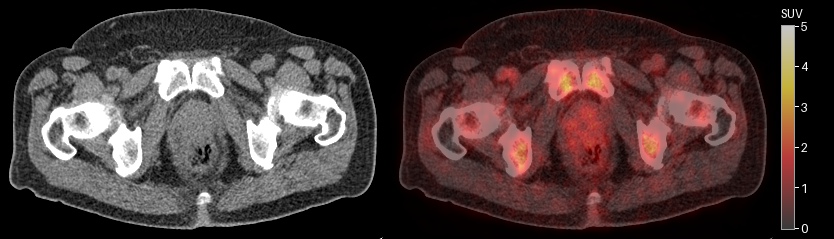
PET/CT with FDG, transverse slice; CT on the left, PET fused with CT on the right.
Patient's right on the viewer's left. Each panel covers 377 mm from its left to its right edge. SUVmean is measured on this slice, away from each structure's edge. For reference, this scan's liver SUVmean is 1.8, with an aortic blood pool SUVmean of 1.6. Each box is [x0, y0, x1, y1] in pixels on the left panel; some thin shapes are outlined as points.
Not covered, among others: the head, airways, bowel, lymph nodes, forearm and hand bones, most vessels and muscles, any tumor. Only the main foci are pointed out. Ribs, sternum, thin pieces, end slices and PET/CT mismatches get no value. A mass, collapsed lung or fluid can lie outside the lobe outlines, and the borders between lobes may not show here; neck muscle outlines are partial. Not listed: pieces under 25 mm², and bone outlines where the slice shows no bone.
The slice passes through the pelvis.
Outlined structures:
Left femoral artery: [263, 55, 274, 67]
Right femoral artery: [106, 67, 116, 78]
Left femoral vein: [251, 59, 263, 72]
Right femoral vein: [117, 68, 128, 78]
Left gluteus maximus: [221, 142, 350, 209]; SUVmean about 0.5
Right gluteus maximus: [37, 156, 180, 214]; SUVmean about 0.5
Left iliopsoas: [277, 62, 311, 89]; SUVmean about 0.7
Right iliopsoas: [75, 73, 103, 95]; SUVmean about 0.6
Left ischium: [246, 119, 279, 169]; SUVmean about 1.7
Left pubic bone: [192, 58, 223, 97]; SUVmean about 2.3
Right ischium: [109, 127, 140, 177]; SUVmean about 1.8
Right pubic bone: [155, 59, 190, 100]; SUVmean about 2.1
Coccyx or lowest sacrum: [198, 192, 210, 203]
Left femur: [267, 88, 345, 145]; SUVmean about 0.8
Right femur: [41, 100, 113, 159]; SUVmean about 0.8